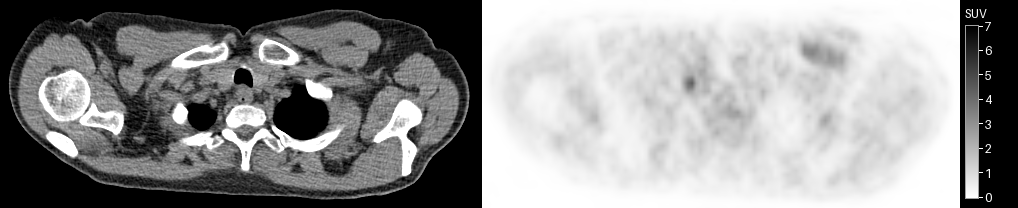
FDG PET/CT, transverse slice; CT on the left, PET in inverted gray scale on the right.
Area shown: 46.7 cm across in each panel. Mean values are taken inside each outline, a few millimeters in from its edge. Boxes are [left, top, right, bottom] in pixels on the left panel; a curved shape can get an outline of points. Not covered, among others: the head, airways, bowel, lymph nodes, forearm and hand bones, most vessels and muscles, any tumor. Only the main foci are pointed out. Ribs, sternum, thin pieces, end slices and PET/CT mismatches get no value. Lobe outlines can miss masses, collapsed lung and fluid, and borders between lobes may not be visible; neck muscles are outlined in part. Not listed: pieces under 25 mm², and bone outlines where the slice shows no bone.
Lower neck and top of the chest.
The left upper lobe is at [275, 88, 325, 138], SUVmean 0.5. Right upper lobe: [189, 106, 214, 128]. Left thyroid lobe, [244, 62, 267, 88], SUVmean 1.4. Right thyroid lobe: [219, 62, 243, 87]. The left deep back muscles are at [252, 145, 283, 171], SUVmean 0.8. Right deep back muscles, [206, 143, 239, 165], SUVmean 1.0. Left clavicle, [259, 39, 298, 64], SUVmean 1.0. The right clavicle is at [173, 43, 227, 68], SUVmean 1.2. Right humerus, [39, 70, 90, 121], SUVmean 0.5. Left scapula [374, 100, 421, 175]: SUVmean 1.1. The right scapula is at [77, 101, 122, 134] and [47, 132, 77, 156], SUVmean 1.0. Vertebrae (parts of two levels), [226, 105, 265, 127] and [223, 129, 234, 135] and [255, 129, 283, 151] and outline 224,136 236,136 241,142 248,142 254,136 259,137 251,146 248,168 241,167 243,154 237,143 and [208, 136, 222, 148], SUVmean 2.0. Right ribs: [174, 105, 187, 122] and [183, 131, 212, 144]. Left ribs: [306, 80, 331, 99] and outline 271,125 300,142 339,131 323,147 300,150 283,144.
Focal uptake in the lower neck or upper chest, right of the midline, at [202, 76, 213, 90]: peak SUV 4.3 in this picture. A focus of increased uptake lies in the lower neck or upper chest, left of the midline, at [321, 45, 338, 58]; peak SUV 3.3 in this picture. A focus of increased uptake lies in the lower neck or upper chest, left of the midline, at [345, 51, 353, 62]; peak SUV 2.9 in this picture.